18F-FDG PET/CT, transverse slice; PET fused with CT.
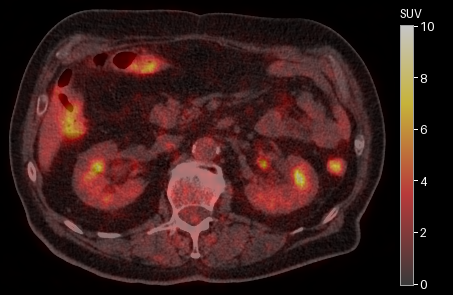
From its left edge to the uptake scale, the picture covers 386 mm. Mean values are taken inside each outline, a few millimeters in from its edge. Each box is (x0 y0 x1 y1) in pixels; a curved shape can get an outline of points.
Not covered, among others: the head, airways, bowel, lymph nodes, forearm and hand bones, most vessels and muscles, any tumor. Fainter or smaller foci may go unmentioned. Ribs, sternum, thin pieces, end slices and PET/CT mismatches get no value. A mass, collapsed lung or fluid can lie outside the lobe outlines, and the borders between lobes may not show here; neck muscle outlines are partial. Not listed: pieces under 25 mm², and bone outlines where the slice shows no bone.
Abdomen.
[{"structure": "left kidney", "location": "(244 155 317 213)", "uptake": "SUVmean 3.3"}, {"structure": "right kidney", "location": "(72 142 145 208)", "uptake": "SUVmean 2.8"}, {"structure": "liver", "location": "(38 97 63 170)", "uptake": "SUVmean 2.5"}, {"structure": "pancreas", "location": "(160 98 199 127)", "uptake": "SUVmean 1.7"}, {"structure": "aorta", "location": "(192 137 219 159)", "uptake": "SUVmean 1.9"}, {"structure": "inferior vena cava", "location": "(155 134 179 150)", "uptake": "SUVmean 1.9"}, {"structure": "left deep back muscles", "location": "(201 226 276 265)", "uptake": "SUVmean 1.1"}, {"structure": "right deep back muscles", "location": "(118 235 188 264)", "uptake": "SUVmean 1.3"}, {"structure": "right psoas", "location": "(160 200 166 213)"}, {"structure": "vertebra", "location": "outline 192,162 195,178 200,171 217,175 217,166 226,185 211,208 186,205 177,211 177,216 190,226 211,218 208,228 197,235 197,258 192,256 193,240 189,231 177,227 174,231 161,228 149,233 153,228 168,223 172,217 173,208 167,197 170,172 177,166", "uptake": "SUVmean 2.5"}, {"structure": "right ribs", "location": "(36 95 46 113) and (27 162 35 179) and (64 220 82 233) and (98 232 119 236)"}, {"structure": "left ribs", "location": "(355 141 363 154) and (324 206 339 222)"}]
On PET there is increased uptake at (259 159 266 168) and (293 168 306 188), in or next to the left kidney (brightest of these: peak SUV 8.8 in this picture). On PET there is increased uptake at (85 161 103 179), in or next to the right kidney (peak SUV 8.1 in this picture).
There is also increased uptake at (140 61 156 72), (329 160 340 171) and (131 64 138 70) (highest among them: peak SUV 6.8 in this picture), outside the named organs. Uptake is also increased at (61 105 82 137) (peak SUV 6.7 in this picture).